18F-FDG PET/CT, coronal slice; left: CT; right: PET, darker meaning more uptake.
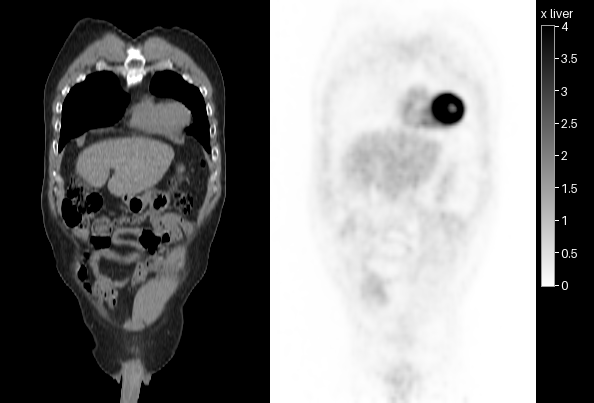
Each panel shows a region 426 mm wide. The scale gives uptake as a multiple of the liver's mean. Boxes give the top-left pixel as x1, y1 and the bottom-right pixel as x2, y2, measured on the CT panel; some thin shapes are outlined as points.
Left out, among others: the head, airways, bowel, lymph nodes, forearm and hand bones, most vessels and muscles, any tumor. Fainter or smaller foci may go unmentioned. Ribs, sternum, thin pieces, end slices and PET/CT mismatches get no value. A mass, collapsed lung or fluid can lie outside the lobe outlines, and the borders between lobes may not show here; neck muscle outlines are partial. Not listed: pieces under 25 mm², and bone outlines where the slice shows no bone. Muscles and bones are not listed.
The plane lies in the front part of the trunk.
Structures:
- Liver: x1=75 y1=137 x2=174 y2=196; mean uptake on this slice 1.0 times the whole liver's mean
- Middle lobe of the right lung: x1=59 y1=94 x2=128 y2=149; about 0.2 x liver
- Upper lobe of the left lung: outline 156,72 176,72 183,81 192,84 201,94 205,106 206,121 208,122 209,152 204,144 200,143 197,137 193,136 192,133 188,133 187,130 187,128 195,124 193,121 194,106 192,100 185,96 184,93 169,93 168,96 163,96 162,93 152,93 149,90; about 0.2 x liver
- Upper lobe of the right lung: x1=70 y1=72 x2=127 y2=99; about 0.2 x liver
- Stomach with its contents: x1=122 y1=187 x2=169 y2=211 and x1=176 y1=166 x2=184 y2=180; about 0.4 x liver
- Heart muscle: x1=163 y1=103 x2=190 y2=127; peak above the display maximum of 4 x liver
- Left ventricle: x1=170 y1=109 x2=186 y2=124; above the display maximum of 4 x liver
- Right ventricle: x1=131 y1=97 x2=178 y2=133; about 1.3 x liver